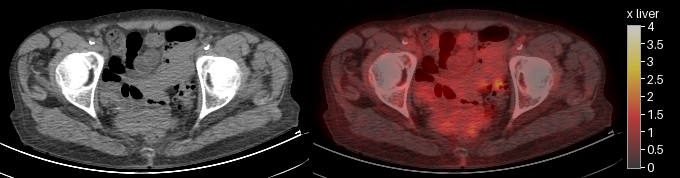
18F-FDG PET/CT, axial view; CT on the left, PET fused with CT on the right.
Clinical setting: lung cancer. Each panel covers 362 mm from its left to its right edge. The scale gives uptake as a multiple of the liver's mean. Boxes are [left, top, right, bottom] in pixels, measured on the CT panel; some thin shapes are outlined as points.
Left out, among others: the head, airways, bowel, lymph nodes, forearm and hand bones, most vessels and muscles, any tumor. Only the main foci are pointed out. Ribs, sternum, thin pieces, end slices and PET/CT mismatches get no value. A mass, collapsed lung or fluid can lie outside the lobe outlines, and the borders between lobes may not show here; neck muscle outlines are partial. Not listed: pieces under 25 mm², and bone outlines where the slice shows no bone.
Pelvic level.
Outlined structures:
Bladder: [142, 68, 152, 78]
Left external iliac or femoral artery: [203, 42, 209, 49]
Right external iliac or femoral artery: [89, 38, 94, 44]
Left external iliac or femoral vein: [195, 46, 203, 56]
Right external iliac or femoral vein: [94, 41, 103, 51]
Left gluteus maximus: outline 263,105 273,105 278,116 262,125 221,138 190,152 176,155 167,152 171,144 191,139 215,124; about 0.3 x liver
Right gluteus maximus: outline 28,102 55,110 88,126 119,142 126,152 115,155 42,132 28,109; about 0.4 x liver
Left gluteus medius: [268, 63, 280, 80]
Right gluteus medius: [17, 60, 37, 97]; about 0.6 x liver
Left gluteus minimus: [244, 54, 264, 94]
Right gluteus minimus: [33, 50, 59, 95]
Left iliopsoas muscle: [210, 35, 247, 56]; about 0.4 x liver
Right iliopsoas muscle: [58, 31, 89, 51]; about 0.5 x liver
Left iliac bone and acetabulum: [197, 56, 236, 120]; about 0.6 x liver
Right pelvic bone around the acetabulum: [63, 52, 103, 116]; about 0.7 x liver
Left femur: [211, 65, 240, 92]; about 0.2 x liver
Right femur: [56, 57, 87, 89]; about 0.4 x liver
There is increased uptake at [183, 82, 187, 85] (up to 2.2 x liver).